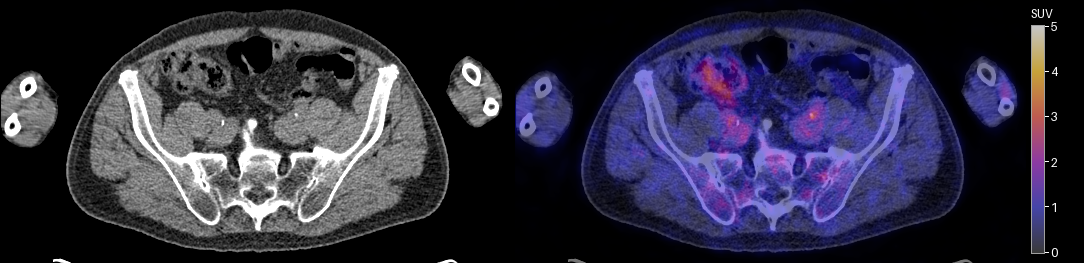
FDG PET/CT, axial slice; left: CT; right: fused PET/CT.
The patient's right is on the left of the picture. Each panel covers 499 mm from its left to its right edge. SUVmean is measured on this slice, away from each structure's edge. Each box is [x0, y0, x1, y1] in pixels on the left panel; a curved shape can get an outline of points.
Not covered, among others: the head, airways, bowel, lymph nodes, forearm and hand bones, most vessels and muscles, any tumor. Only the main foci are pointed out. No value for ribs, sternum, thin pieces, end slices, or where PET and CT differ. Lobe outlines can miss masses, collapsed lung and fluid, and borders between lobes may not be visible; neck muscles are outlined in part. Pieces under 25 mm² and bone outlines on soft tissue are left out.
Pelvis.
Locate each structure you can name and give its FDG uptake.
Left iliac artery: [295, 99, 307, 113]. Right iliac artery: [208, 110, 222, 124]. Left iliac vein, [275, 114, 307, 143], SUVmean 1.5. Right iliac vein [209, 125, 225, 144]: SUVmean 1.5. Left deep back muscles [266, 215, 294, 232]: SUVmean 0.5. Right deep back muscles [223, 210, 250, 232]: SUVmean 0.6. Left gluteus maximus, [314, 185, 399, 230], SUVmean 0.6. Right gluteus maximus [114, 185, 197, 232]: SUVmean 0.5. Left gluteus medius [340, 104, 422, 192]: SUVmean 0.7. Right gluteus medius, [91, 104, 173, 194], SUVmean 0.8. Left gluteus minimus outline 395,82 404,94 404,107 385,143 363,158 361,156 380,135 389,90: SUVmean 0.7. Right gluteus minimus, outline 117,91 125,101 134,132 154,160 140,155 118,129 112,117 112,96, SUVmean 0.8. Left iliopsoas [301, 74, 376, 149]: SUVmean 0.8. Right iliopsoas, [143, 88, 208, 152], SUVmean 0.6. The left ilium is at outline 391,65 396,65 397,73 388,90 379,135 345,173 328,206 317,217 301,221 298,205 301,199 305,201 311,194 314,176 324,157 321,150 340,153 357,140 365,129 369,108 377,92 378,70, SUVmean 1.1. Right ilium, outline 126,70 136,71 137,87 148,121 160,143 177,156 193,153 191,163 199,170 200,181 208,190 207,197 214,214 219,211 216,223 200,220 189,209 169,171 135,132 131,105 120,83 120,74, SUVmean 1.1. Sacrum [192, 138, 323, 229]: SUVmean 1.1.